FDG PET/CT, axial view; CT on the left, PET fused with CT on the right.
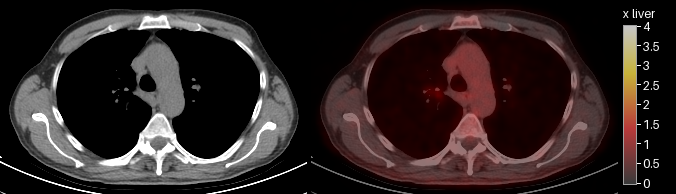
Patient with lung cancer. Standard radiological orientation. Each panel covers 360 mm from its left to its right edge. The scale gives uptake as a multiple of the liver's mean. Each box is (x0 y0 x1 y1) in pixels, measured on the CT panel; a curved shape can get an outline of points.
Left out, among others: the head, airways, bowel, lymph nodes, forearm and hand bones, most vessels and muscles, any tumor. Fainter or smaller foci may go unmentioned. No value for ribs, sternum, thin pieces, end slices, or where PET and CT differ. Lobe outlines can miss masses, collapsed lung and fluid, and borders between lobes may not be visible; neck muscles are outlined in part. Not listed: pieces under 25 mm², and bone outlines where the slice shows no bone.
Thoracic level.
Structures:
- Left lower lobe: (173 119 232 157); mean uptake 0.2 times the liver's
- Right lower lobe: outline 145,124 139,131 138,138 130,150 122,155 114,156 119,147 130,138 131,134
- Left upper lobe: (156 29 259 141); mean uptake 0.2 times the liver's
- Right upper lobe: (57 30 150 157); mean uptake 0.3 times the liver's
- Aorta: (146 44 184 116); mean uptake 0.8 times the liver's
- Left deep back muscles: (163 156 186 171); mean uptake 0.4 times the liver's
- Right deep back muscles: (131 157 154 171); mean uptake 0.4 times the liver's
- Left scapula: outline 267,122 272,122 275,127 273,129 264,129 259,134 255,148 248,155 226,166 228,163 240,159 252,149 258,132
- Right scapula: outline 36,113 41,113 46,117 49,136 54,144 62,152 82,163 82,165 76,166 71,158 61,153 51,143 47,134 46,124 41,120 35,120 33,118 33,115
- Sternum: (139 16 169 29)
- Vertebrae (parts of two levels): (143 114 172 138) and (143 143 153 152) and (159 144 173 153) and (142 148 152 153) and (154 153 163 174) and (175 153 187 162) and (131 158 137 162); mean uptake 0.8 times the liver's
- Right ribs: (92 29 109 37) and (53 62 61 87) and (53 108 62 124) and outline 141,134 143,137 142,145 126,163 116,165 101,163 125,155 137,144 and (68 135 82 150)
- Left ribs: (236 40 253 57) and (260 73 264 88) and (251 101 260 122) and outline 174,134 182,148 202,159 218,157 239,140 241,142 223,160 191,162 172,143 171,138